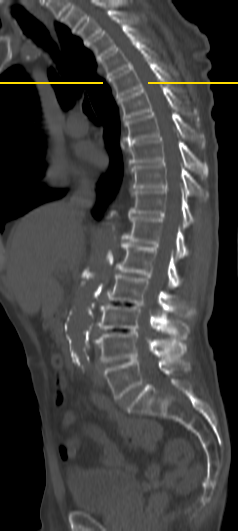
The yellow line on this side view shows where the following axial slice lies.
Level: T6.
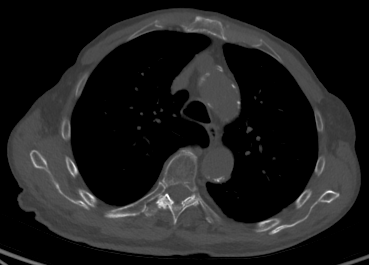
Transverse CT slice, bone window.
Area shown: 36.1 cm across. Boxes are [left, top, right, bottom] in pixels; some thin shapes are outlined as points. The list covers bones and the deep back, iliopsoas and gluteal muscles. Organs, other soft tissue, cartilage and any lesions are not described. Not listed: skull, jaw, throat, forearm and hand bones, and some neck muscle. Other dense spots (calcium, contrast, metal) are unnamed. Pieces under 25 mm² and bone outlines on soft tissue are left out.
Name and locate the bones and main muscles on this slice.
| Structure | Location |
|---|---|
| T6 vertebra | [163, 151, 196, 190] and [164, 198, 196, 221] |
| part of T7 | [145, 194, 172, 215] and [182, 196, 193, 203] |
| sternum | [186, 17, 226, 39] |
| left scapula | outline 326,190 335,191 338,196 330,202 318,202 309,214 296,224 275,233 269,232 279,224 290,224 304,217 313,203 |
| right scapula | outline 33,150 44,157 62,192 72,199 83,201 87,207 64,196 49,174 33,165 30,157 |
| left deep back muscles | [181, 210, 208, 233] |
| right deep back muscles | [138, 210, 170, 229] |
| right ribs | [127, 25, 152, 40] and [75, 76, 86, 97] and [61, 120, 69, 141] and [66, 157, 77, 177] and outline 160,182 163,185 162,190 146,204 143,211 135,215 107,216 115,209 139,201 151,193 and [79, 191, 95, 207] |
| left ribs | [261, 43, 281, 62] and [315, 112, 322, 132] and [315, 157, 324, 175] and [296, 191, 310, 208] and [199, 195, 216, 221] and [254, 219, 278, 231] |